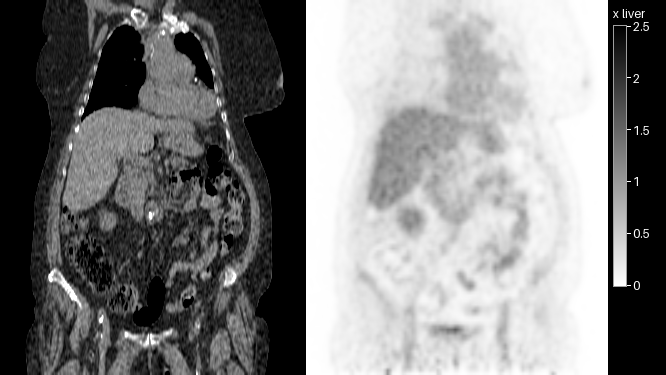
18F-FDG PET/CT, coronal reformat; CT on the left, PET in inverted gray scale on the right.
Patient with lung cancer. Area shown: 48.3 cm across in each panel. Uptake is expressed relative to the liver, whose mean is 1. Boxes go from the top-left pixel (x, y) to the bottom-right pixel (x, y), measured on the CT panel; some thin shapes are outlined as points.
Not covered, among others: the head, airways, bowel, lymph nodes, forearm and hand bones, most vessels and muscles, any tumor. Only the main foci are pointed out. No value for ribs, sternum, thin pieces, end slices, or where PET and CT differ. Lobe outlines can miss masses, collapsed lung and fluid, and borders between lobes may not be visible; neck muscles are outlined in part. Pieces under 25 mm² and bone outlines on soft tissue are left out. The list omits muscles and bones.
The plane lies in the middle of the trunk.
Structures:
- Right kidney: (97, 209) to (117, 230)
- Liver: (62, 106) to (193, 211); mean uptake on this slice 1.0 times the whole liver's mean
- Right lower lobe: outline (89, 97) (92, 100) (129, 100) (133, 105) (129, 105) (128, 108) (125, 108) (124, 105) (100, 105) (99, 108) (88, 111) (87, 115) (82, 118) (84, 109) (88, 105)
- Right middle lobe: (90, 75) to (143, 102); mean uptake 0.4 times the liver's
- Left upper lobe: (174, 34) to (213, 86); mean uptake 0.3 times the liver's
- Right upper lobe: (97, 25) to (144, 77); mean uptake 0.3 times the liver's
- Pancreas: (131, 172) to (154, 199) and (169, 156) to (187, 171); mean uptake 0.4 times the liver's
- Stomach: (163, 131) to (203, 155); mean uptake 0.8 times the liver's
- Myocardium: (169, 84) to (215, 118); mean uptake 0.6 times the liver's
- Right atrium: (138, 81) to (162, 111); mean uptake 0.8 times the liver's
- Left ventricle: (187, 94) to (209, 111) and (172, 91) to (176, 96); mean uptake 0.6 times the liver's
- Right ventricle: (159, 100) to (179, 115)
- Aorta: (151, 34) to (173, 90) and (145, 200) to (157, 224); mean uptake 0.8 times the liver's
- Left femoral artery: (195, 319) to (198, 333)
- Right external iliac or femoral artery: (97, 309) to (103, 321)
- Right femoral artery: (98, 334) to (101, 340)
- Right common iliac artery: (141, 237) to (143, 243)
- Right external iliac or femoral vein: (103, 316) to (109, 340)
- Portal and splenic vein: (117, 153) to (147, 165) and (165, 159) to (168, 165)
- Pulmonary artery: (170, 56) to (193, 83); mean uptake 0.7 times the liver's